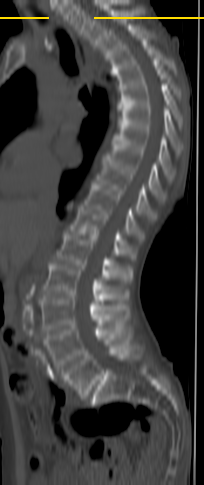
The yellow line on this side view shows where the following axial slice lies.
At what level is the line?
The line crosses the T1 vertebral body.
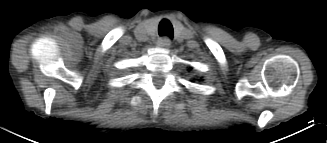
Axial CT, soft-tissue window.
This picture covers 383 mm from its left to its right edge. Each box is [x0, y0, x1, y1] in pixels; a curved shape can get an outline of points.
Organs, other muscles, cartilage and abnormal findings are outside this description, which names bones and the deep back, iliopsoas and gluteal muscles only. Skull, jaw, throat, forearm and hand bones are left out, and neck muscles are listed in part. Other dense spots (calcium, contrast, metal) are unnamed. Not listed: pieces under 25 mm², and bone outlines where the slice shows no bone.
Structures:
- Part of C7: [148, 48, 168, 54]
- T1 vertebra: [146, 55, 171, 71]
- Part of T2: outline 144,74 149,75 156,90 165,84 168,76 172,76 182,92 169,92 158,103 154,113 148,90 131,86
- Left 1st rib: [172, 56, 206, 71]
- Left 2nd rib: [179, 78, 213, 94]
- Right 1st rib: [116, 56, 147, 68]
- Right 2nd rib: [111, 74, 136, 86]
- Left clavicle: [207, 41, 225, 65]
- Right clavicle: [101, 30, 120, 52]
- Left humerus: [260, 55, 298, 98]
- Right humerus: [30, 35, 62, 68]
- Left scapula: [236, 78, 267, 97] and [259, 110, 273, 125]
- Right scapula: [41, 61, 82, 87] and [44, 88, 54, 112]
- Left deep back muscles: [160, 95, 182, 118]
- Right deep back muscles: [130, 91, 151, 116]